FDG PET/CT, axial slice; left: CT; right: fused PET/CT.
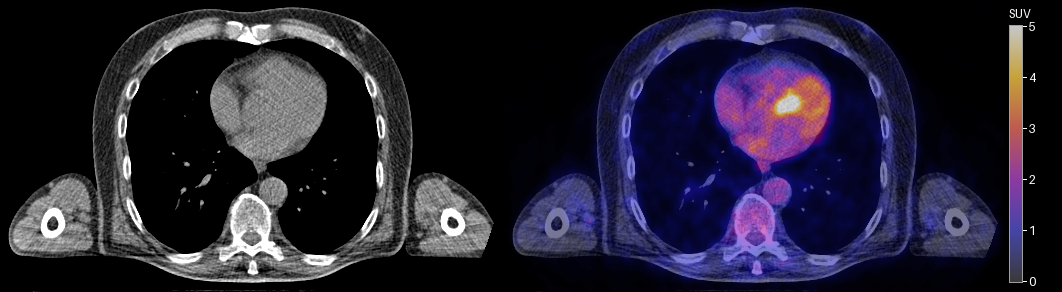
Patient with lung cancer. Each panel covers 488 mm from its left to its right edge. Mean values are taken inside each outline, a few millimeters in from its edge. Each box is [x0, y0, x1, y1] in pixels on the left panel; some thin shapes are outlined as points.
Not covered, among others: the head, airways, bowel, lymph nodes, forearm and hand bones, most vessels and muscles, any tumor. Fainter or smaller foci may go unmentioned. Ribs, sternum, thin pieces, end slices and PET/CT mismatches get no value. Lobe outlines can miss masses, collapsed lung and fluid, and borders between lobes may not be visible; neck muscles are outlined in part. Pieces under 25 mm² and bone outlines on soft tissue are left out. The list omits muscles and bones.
Chest.
[{"structure": "left lower lobe", "location": "[267, 120, 377, 253]", "uptake": "SUVmean about 0.5"}, {"structure": "right lower lobe", "location": "[129, 131, 255, 253]", "uptake": "SUVmean about 0.5"}, {"structure": "right middle lobe", "location": "[126, 41, 257, 142]", "uptake": "SUVmean about 0.4"}, {"structure": "left upper lobe", "location": "outline 281,40 319,44 348,61 363,80 374,119 347,128 331,139 313,142 329,119 332,89 324,75 305,57 266,45", "uptake": "SUVmean about 0.3"}, {"structure": "myocardium", "location": "outline 306,74 320,75 328,81 331,108 320,133 308,144 296,145 293,140 302,135 320,113 320,91 309,85 286,104 273,102 270,97", "uptake": "SUVmean about 3.1"}, {"structure": "left atrium", "location": "[235, 125, 292, 157]", "uptake": "SUVmean about 2.2"}, {"structure": "right atrium", "location": "[206, 74, 243, 133]", "uptake": "SUVmean about 1.9"}, {"structure": "left ventricle", "location": "[263, 86, 320, 139]", "uptake": "SUVmean about 3.1"}, {"structure": "right ventricle", "location": "[244, 55, 306, 96]", "uptake": "SUVmean about 1.6"}, {"structure": "aorta", "location": "[258, 177, 286, 204] and [243, 97, 260, 120]", "uptake": "SUVmean about 1.7"}]